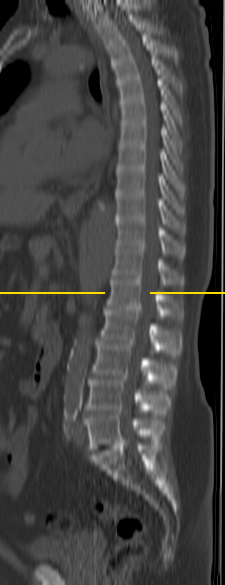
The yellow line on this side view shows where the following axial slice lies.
Level: L1.
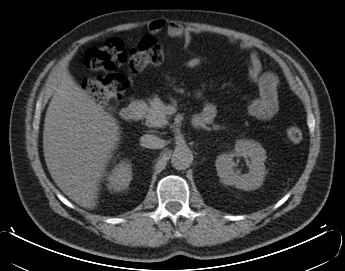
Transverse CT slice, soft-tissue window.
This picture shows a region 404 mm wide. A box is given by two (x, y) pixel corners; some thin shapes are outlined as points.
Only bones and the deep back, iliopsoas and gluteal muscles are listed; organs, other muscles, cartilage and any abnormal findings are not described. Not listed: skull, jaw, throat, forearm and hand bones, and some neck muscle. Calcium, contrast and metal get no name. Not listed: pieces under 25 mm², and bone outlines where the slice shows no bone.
L1 vertebra at (147, 176)-(201, 221). The left 10th rib is at (309, 122)-(314, 130). The left 11th rib is at (275, 194)-(289, 207). The left 12th rib is at (226, 216)-(244, 219). Right 11th rib: (58, 195)-(71, 207). Right 12th rib: (105, 219)-(122, 223). Left deep back muscles at (181, 216)-(242, 244). Right deep back muscles: (105, 219)-(170, 245). Right psoas: (148, 196)-(152, 203).